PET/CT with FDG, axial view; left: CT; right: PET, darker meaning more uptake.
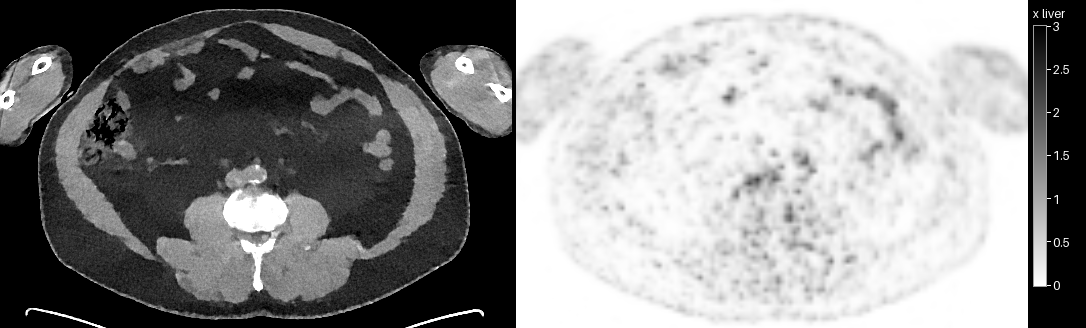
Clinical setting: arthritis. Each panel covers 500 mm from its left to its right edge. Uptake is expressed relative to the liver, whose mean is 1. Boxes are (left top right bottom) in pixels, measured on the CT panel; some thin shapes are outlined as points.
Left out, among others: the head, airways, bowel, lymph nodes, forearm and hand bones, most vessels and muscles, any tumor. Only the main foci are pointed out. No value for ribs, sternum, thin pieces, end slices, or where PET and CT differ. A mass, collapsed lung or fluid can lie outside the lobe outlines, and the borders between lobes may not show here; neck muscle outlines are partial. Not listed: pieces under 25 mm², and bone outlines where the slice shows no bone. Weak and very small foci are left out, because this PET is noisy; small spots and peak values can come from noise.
The slice passes through the abdomen.
Aorta: (247 167 264 181). Inferior vena cava (226 170 246 187): mean uptake 1.5 times the liver's. Left deep back muscles (264 248 344 298): mean uptake 0.4 times the liver's. Right deep back muscles, (181 253 251 299), mean uptake 0.4 times the liver's. The left psoas is at (288 194 325 238), mean uptake 0.5 times the liver's. The right psoas is at (188 196 227 241), mean uptake 0.3 times the liver's. Vertebra: (222 195 287 232) and outline 269,241 274,241 274,244 272,249 265,250 261,254 258,271 261,289 258,290 253,287 255,261 252,253 242,249 241,244 248,242 253,247 260,248.